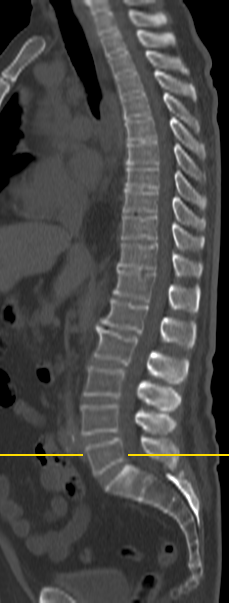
The yellow line on this side view shows where the following axial slice lies.
The line crosses the L5 vertebral body.
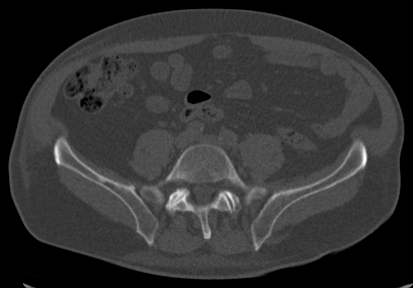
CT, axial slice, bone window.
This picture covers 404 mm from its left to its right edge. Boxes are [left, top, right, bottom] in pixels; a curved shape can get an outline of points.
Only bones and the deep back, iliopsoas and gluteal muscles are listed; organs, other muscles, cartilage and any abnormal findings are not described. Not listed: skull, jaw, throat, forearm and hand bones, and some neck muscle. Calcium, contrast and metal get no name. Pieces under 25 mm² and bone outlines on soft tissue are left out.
Labeled structures:
L5 vertebra: [165, 144, 245, 188] and outline 220,192 229,201 232,211 213,207 207,211 209,237 203,237 202,223 196,211 173,210 174,203 182,197 196,211 197,208 204,208 212,204
Left ilium: outline 356,138 366,146 366,165 346,180 288,205 276,218 269,236 258,250 254,250 251,224 271,195 290,187 306,186 335,171
Right ilium: outline 59,135 64,135 73,153 94,171 119,183 133,184 135,193 158,221 152,245 137,231 136,218 119,197 56,162 54,143
Sacrum: [140, 186, 164, 203] and [245, 186, 265, 203] and [228, 194, 239, 202]
Left deep back muscles: [214, 217, 247, 253]
Right deep back muscles: [159, 214, 199, 253]
Left gluteus medius: outline 356,175 359,186 352,199 293,227 277,227 280,217 296,204 329,191
Right gluteus medius: outline 59,169 72,172 115,197 132,215 132,222 120,222 77,196 63,185 57,176
Left psoas: [239, 135, 281, 177]
Left iliacus: outline 340,154 342,157 338,165 324,176 306,182 283,185 283,181 299,180 315,171 317,167 330,163
Right psoas: [133, 131, 172, 174]
Right iliacus: [103, 169, 121, 179]